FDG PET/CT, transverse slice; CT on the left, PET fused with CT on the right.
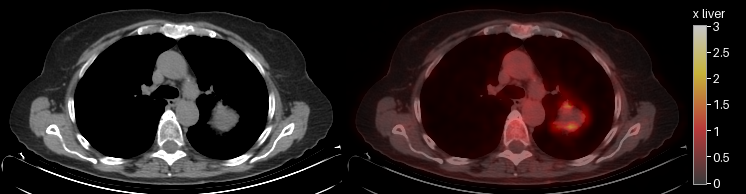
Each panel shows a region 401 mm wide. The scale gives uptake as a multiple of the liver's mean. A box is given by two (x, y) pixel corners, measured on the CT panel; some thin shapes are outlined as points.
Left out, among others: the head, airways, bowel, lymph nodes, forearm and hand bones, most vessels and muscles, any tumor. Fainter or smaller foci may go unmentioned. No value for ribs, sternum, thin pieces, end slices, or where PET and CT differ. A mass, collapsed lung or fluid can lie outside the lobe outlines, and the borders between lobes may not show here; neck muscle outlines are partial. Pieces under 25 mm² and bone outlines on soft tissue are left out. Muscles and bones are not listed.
Chest.
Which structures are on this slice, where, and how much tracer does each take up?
Structures:
- Left lower lobe: (187, 119)-(265, 158); mean uptake 0.2 times the liver's
- Right lower lobe: (87, 100)-(165, 157); mean uptake 0.2 times the liver's
- Left upper lobe: (178, 36)-(268, 122); mean uptake 0.2 times the liver's
- Right upper lobe: (74, 34)-(174, 138); mean uptake 0.2 times the liver's
- Aorta: (158, 50)-(186, 79) and (175, 100)-(199, 126); mean uptake 0.7 times the liver's
- Pulmonary artery: (187, 86)-(195, 96)